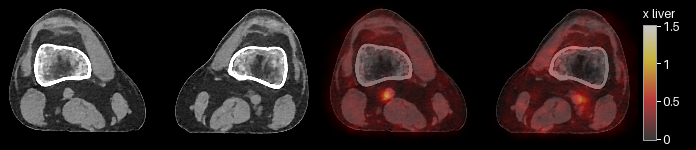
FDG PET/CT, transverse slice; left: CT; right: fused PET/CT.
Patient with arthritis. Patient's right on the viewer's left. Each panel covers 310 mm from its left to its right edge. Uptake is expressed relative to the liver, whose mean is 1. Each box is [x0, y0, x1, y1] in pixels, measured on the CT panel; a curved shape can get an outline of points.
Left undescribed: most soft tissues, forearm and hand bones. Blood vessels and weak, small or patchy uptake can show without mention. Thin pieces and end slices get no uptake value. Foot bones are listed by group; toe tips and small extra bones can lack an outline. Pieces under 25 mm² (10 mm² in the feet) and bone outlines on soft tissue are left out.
Thighs.
| Structure | Location | Uptake |
|---|---|---|
| left femur | [227, 45, 288, 88] | mean uptake 0.1 times the liver's |
| right femur | [34, 43, 91, 85] | mean uptake 0.1 times the liver's |